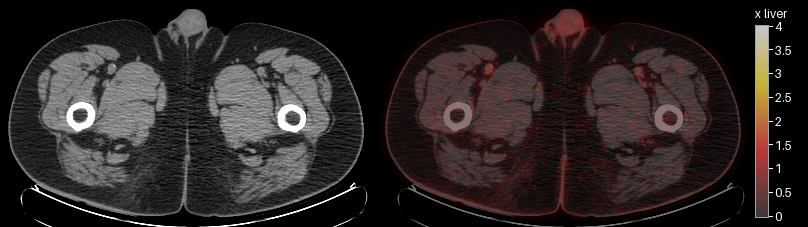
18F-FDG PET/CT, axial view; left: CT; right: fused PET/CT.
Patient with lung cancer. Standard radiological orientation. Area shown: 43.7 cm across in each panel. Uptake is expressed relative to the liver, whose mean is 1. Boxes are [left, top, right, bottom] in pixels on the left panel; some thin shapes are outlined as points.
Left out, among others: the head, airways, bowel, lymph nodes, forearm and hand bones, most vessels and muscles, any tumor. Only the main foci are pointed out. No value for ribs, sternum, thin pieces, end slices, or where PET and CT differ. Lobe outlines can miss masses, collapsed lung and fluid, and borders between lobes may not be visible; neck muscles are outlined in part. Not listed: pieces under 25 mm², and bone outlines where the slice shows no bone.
Upper thighs.
Left gluteus maximus [245, 148, 308, 195]: mean uptake 0.2 times the liver's. Right gluteus maximus [61, 146, 124, 185]: mean uptake 0.2 times the liver's. Left femur, [278, 104, 305, 131], mean uptake 0.3 times the liver's. Right femur [66, 102, 94, 131]: mean uptake 0.2 times the liver's.